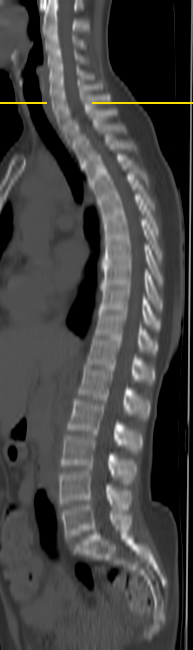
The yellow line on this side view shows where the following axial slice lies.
The slice is at C7.
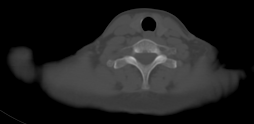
Axial CT, bone window.
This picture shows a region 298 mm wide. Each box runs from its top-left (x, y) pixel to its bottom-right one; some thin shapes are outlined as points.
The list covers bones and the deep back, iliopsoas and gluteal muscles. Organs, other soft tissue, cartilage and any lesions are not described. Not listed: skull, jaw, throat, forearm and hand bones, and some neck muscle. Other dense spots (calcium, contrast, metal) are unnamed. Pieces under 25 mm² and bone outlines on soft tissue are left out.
C7 vertebra at outline (142, 39) (175, 50) (174, 53) (166, 54) (164, 61) (149, 72) (147, 88) (142, 86) (141, 71) (127, 61) (136, 60) (148, 65) (157, 54) (134, 52) (131, 47) (120, 50). The part of T1 is at (114, 56) to (134, 68) and (165, 58) to (175, 67). Left deep back muscles (part) at (151, 70) to (168, 89). The right deep back muscles (part) are at (119, 67) to (138, 87).